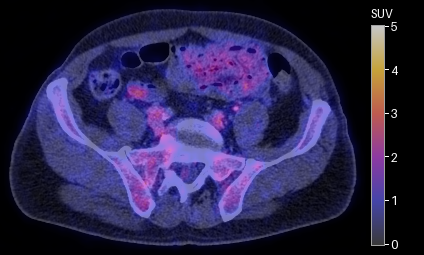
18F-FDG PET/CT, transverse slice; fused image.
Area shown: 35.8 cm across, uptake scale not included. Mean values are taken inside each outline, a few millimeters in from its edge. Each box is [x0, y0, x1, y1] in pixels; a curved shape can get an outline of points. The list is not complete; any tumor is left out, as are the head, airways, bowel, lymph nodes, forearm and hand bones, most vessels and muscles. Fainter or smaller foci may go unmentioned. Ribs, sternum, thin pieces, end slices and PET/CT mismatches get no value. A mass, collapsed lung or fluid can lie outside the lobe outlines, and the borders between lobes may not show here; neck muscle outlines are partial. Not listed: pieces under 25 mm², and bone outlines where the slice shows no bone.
Pelvis.
The left iliac artery is at [212, 110, 224, 118]. Right iliac artery: [145, 106, 162, 114]. Left iliac vein at [205, 115, 224, 128]. The right iliac vein is at [148, 115, 162, 132]. Left paraspinal muscles [188, 190, 216, 226]: mean SUV 0.6. Right paraspinal muscles, [155, 193, 178, 225], mean SUV 0.6. Left gluteus maximus: [248, 204, 278, 217]. Right gluteus maximus, [57, 184, 130, 225], mean SUV 0.5. Left gluteus medius outline 328,127 333,129 330,154 324,168 310,183 265,202 249,200 249,190 263,173 307,155: mean SUV 0.6. Right gluteus medius, [38, 122, 122, 195], mean SUV 0.7. The right gluteus minimus is at [62, 133, 71, 140]. Left iliopsoas muscle [234, 102, 308, 157]: mean SUV 0.8. Right iliopsoas muscle [72, 101, 144, 148]: mean SUV 0.8. The left iliac bone is at outline 314,98 322,99 328,106 327,117 315,143 301,154 260,169 242,196 241,211 223,220 220,199 242,174 246,161 271,161 298,146 305,134, mean SUV 1.4. Right iliac bone, outline 58,78 67,79 65,94 79,129 109,152 118,152 125,147 125,157 147,184 153,199 154,206 147,217 132,208 122,176 114,164 90,146 75,140 60,125 46,92 49,84, mean SUV 1.4. Sacrum outline 168,133 189,146 211,147 226,155 244,158 244,166 232,169 222,180 208,175 198,189 187,193 184,202 176,186 169,186 165,191 160,189 166,170 185,184 191,184 205,168 204,161 171,161 167,168 160,166 149,188 145,166 142,163 134,165 126,155 126,147 150,149 158,146 162,136: mean SUV 1.5. Vertebra at [179, 119, 221, 143].